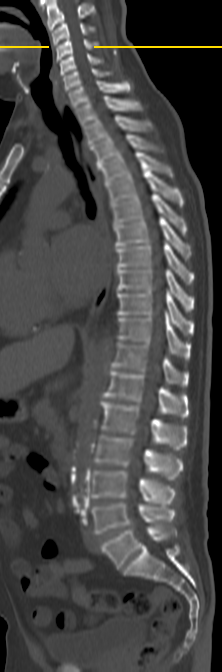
Sagittal CT along the spine; the yellow line, broken over the vertebra, marks the level of the next picture.
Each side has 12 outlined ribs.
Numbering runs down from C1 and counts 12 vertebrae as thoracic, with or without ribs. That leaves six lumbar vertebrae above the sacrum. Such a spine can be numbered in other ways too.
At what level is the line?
The line runs through the body of C4.
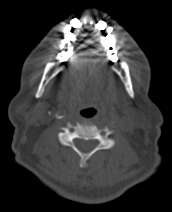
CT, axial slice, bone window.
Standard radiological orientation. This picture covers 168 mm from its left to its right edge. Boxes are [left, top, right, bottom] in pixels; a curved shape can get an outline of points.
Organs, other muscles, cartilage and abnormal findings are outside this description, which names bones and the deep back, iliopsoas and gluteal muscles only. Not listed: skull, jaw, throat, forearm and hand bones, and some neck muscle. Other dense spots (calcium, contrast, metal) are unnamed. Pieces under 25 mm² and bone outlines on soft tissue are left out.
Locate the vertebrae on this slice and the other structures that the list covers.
C4 vertebra: outline 68,122 73,126 76,123 94,125 98,129 106,126 112,131 107,138 114,140 114,145 91,153 86,165 81,167 81,155 59,141 59,132 64,131 61,128 66,128